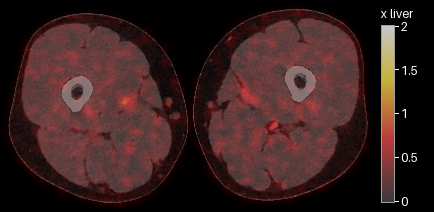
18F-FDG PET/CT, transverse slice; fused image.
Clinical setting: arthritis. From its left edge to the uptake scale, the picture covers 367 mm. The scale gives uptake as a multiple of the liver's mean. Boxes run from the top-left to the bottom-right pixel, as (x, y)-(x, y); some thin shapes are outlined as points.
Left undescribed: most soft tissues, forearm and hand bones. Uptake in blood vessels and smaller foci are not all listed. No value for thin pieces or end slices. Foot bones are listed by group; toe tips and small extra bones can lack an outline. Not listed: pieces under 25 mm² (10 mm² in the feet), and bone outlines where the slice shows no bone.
The slice passes through the thighs.
On this slice:
Left femur: (285, 64)-(316, 101); mean uptake 0.1 times the liver's
Right femur: (61, 74)-(92, 110); mean uptake 0.1 times the liver's